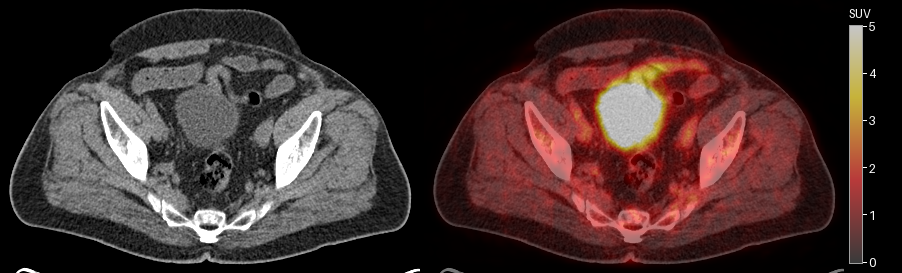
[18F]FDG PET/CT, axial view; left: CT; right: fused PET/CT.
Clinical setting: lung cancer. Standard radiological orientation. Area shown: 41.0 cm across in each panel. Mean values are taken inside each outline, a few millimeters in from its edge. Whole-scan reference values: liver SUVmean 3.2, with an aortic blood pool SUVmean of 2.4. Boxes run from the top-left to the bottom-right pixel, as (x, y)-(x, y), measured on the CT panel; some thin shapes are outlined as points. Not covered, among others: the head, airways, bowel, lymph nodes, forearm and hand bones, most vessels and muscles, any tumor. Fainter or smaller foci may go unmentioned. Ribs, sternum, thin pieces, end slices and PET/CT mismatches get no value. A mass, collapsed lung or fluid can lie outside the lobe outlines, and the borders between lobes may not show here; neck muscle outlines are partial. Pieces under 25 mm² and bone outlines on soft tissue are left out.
Pelvis.
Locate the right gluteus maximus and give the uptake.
At (47, 175)-(167, 238); SUVmean 0.8.
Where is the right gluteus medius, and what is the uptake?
At (51, 113)-(103, 180); SUVmean 1.0.
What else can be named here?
Right iliac vein: (151, 119)-(164, 140)
Urinary bladder: (176, 90)-(239, 146); peak above SUV 5, the top of the scale
Left external iliac artery: (265, 113)-(274, 129)
Left iliopsoas: (273, 90)-(335, 141); SUVmean 1.0
Right gluteus minimus: outline (87, 104) (95, 110) (101, 137) (117, 156) (123, 171) (104, 163) (85, 140) (81, 109); SUVmean 1.0
Left gluteus medius: (293, 118)-(371, 195); SUVmean 0.9
Left ilium: (276, 112)-(320, 186) and (261, 204)-(269, 215); SUVmean 1.7
Sacrum: (162, 201)-(255, 241); SUVmean 1.5
Right ilium: (101, 101)-(146, 180) and (148, 195)-(158, 206); SUVmean 1.6
Left gluteus maximus: (250, 193)-(369, 243); SUVmean 0.7
Left gluteus minimus: outline (332, 115) (344, 118) (335, 146) (314, 171) (304, 174) (305, 167) (324, 140) (325, 124); SUVmean 1.2
Right iliopsoas: (94, 87)-(150, 138); SUVmean 1.0
Left external iliac vein: (255, 121)-(270, 146)
Right external iliac artery: (145, 101)-(160, 120)